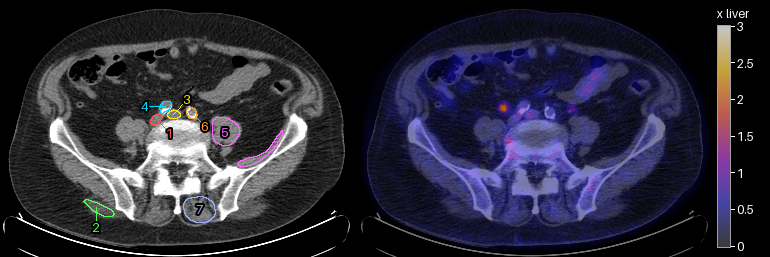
PET/CT with FDG, axial view; CT on the left, PET fused with CT on the right.
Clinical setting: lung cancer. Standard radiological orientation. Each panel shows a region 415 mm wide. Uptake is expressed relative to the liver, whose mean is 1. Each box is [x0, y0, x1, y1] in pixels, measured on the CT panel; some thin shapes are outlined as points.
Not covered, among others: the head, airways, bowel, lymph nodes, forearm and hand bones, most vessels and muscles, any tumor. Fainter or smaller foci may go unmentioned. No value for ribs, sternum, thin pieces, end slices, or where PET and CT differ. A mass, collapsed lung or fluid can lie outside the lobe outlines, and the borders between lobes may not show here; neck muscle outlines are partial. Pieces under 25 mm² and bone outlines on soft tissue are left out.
Pelvis.
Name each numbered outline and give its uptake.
1: right common iliac vein
2: right gluteus maximus
3: left common iliac vein
4: right common iliac artery
5: left psoas and iliacus, mean uptake 0.3 times the liver's
6: left iliac artery
7: left deep back muscles, mean uptake 0.4 times the liver's
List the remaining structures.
Right deep back muscles: [138, 192, 171, 223]; mean uptake 0.4 times the liver's
Left gluteus maximus: [243, 202, 265, 215]
Left gluteus medius: outline 300,142 304,145 304,152 293,171 261,196 242,200 241,192 247,183; mean uptake 0.3 times the liver's
Right gluteus medius: outline 52,145 61,148 102,180 111,193 111,200 103,200 70,179 52,157; mean uptake 0.3 times the liver's
Right psoas: [118, 119, 145, 145]; mean uptake 0.3 times the liver's
Right iliopsoas: [86, 153, 112, 166]
Left ilium: outline 293,114 306,126 303,137 250,176 237,194 237,209 220,219 218,206 233,169 249,169 264,162 277,148; mean uptake 0.5 times the liver's
Right ilium: outline 59,118 72,142 86,159 104,169 120,170 134,206 133,219 116,208 114,194 99,174 51,140 50,126; mean uptake 0.6 times the liver's
Sacrum: [121, 169, 143, 187] and [209, 167, 232, 188]
Vertebrae (parts of two levels): [159, 121, 197, 131] and outline 153,143 175,146 200,143 204,145 207,157 218,168 201,171 195,169 192,163 174,161 159,165 170,184 177,187 189,182 195,190 178,196 178,212 174,211 177,201 172,194 158,193 163,182 160,175 162,171 155,169 145,172 138,169 146,160 149,146; mean uptake 0.7 times the liver's